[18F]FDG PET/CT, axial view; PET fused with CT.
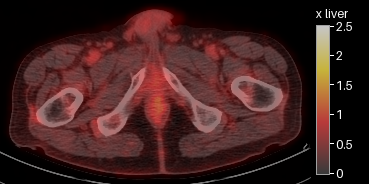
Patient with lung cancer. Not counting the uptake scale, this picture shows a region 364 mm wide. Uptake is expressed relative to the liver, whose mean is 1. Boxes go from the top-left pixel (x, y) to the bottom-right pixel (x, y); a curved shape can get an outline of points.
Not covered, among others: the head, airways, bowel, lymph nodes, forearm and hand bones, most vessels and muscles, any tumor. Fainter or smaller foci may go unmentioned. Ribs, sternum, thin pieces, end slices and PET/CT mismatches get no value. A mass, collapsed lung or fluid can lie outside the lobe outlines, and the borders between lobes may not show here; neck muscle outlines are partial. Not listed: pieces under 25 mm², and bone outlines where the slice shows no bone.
Pelvic level.
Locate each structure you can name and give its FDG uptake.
Anatomy and uptake:
- Left gluteus maximus: (180, 115) to (281, 157); mean uptake 0.3 times the liver's
- Right gluteus maximus: (35, 128) to (141, 156); mean uptake 0.3 times the liver's
- Left iliopsoas: (224, 56) to (245, 73); mean uptake 0.2 times the liver's
- Right iliopsoas: (65, 67) to (84, 85); mean uptake 0.4 times the liver's
- Left inferior pubic (ischiopubic) ramus and ischium: outline (162, 67) (171, 72) (195, 100) (220, 112) (219, 122) (210, 131) (204, 132) (195, 126) (191, 107) (170, 86) (163, 75); mean uptake 0.3 times the liver's
- Right inferior pubic (ischiopubic) ramus and ischium: outline (143, 68) (143, 79) (126, 104) (124, 124) (115, 133) (104, 135) (98, 128) (98, 118) (110, 113) (119, 104) (130, 87) (132, 78); mean uptake 0.4 times the liver's
- Left femur: (231, 75) to (281, 111); mean uptake 0.3 times the liver's
- Right femur: (37, 87) to (82, 126); mean uptake 0.3 times the liver's